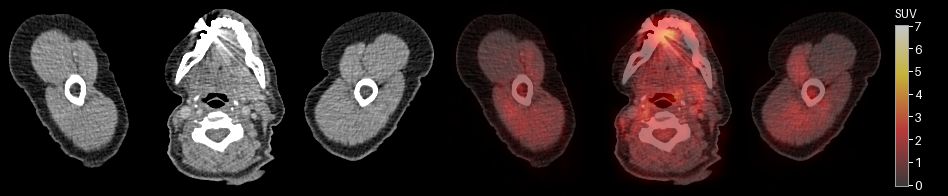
[18F]FDG PET/CT, transverse slice; left: CT; right: fused PET/CT.
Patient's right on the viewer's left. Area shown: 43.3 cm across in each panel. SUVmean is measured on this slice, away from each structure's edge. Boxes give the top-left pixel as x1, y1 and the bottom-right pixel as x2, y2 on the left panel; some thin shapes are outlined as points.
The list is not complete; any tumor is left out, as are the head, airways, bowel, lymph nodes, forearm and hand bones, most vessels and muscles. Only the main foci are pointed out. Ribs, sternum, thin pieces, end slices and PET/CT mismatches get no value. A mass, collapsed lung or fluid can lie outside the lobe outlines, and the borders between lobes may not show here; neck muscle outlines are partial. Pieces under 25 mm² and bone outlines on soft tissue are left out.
Level of the middle cervical spine.
| Structure | Location | Uptake |
|---|---|---|
| left humerus | x1=355 y1=78 x2=377 y2=106 | SUVmean 1.7 |
| right humerus | x1=65 y1=74 x2=85 y2=105 | SUVmean 1.5 |
| cervical vertebrae (parts of two levels) | x1=208 y1=111 x2=224 y2=116 and x1=193 y1=114 x2=242 y2=150 | - |
There is a focus of increased uptake at the level of the middle of the neck, over 4 cm in front of the spine, near the midline (peak SUV 3.9 in this picture), at x1=208 y1=29 x2=228 y2=44.